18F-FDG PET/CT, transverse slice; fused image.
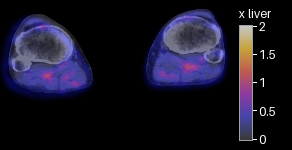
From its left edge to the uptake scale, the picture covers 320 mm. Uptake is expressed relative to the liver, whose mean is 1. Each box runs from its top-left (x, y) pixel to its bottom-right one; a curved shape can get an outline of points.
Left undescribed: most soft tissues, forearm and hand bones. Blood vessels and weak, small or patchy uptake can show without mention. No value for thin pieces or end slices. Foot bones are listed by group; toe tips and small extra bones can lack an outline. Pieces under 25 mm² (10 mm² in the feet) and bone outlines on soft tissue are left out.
Level of the knees.
| Structure | Location | Uptake |
|---|---|---|
| left fibula | (203, 48) to (222, 62) | mean uptake 0.3 times the liver's |
| right fibula | (12, 56) to (31, 71) | mean uptake 0.2 times the liver's |
| left tibia | (163, 16) to (219, 54) | mean uptake 0.1 times the liver's |
| right tibia | (15, 25) to (72, 64) | mean uptake 0.1 times the liver's |